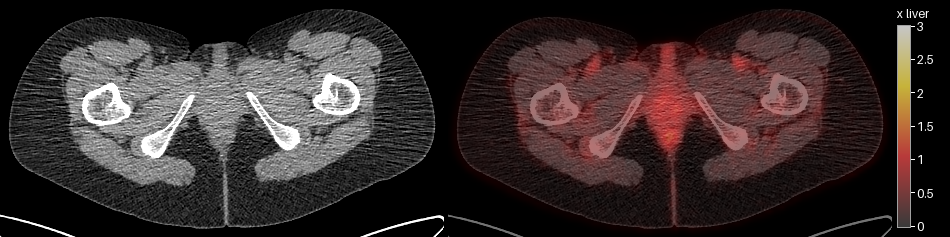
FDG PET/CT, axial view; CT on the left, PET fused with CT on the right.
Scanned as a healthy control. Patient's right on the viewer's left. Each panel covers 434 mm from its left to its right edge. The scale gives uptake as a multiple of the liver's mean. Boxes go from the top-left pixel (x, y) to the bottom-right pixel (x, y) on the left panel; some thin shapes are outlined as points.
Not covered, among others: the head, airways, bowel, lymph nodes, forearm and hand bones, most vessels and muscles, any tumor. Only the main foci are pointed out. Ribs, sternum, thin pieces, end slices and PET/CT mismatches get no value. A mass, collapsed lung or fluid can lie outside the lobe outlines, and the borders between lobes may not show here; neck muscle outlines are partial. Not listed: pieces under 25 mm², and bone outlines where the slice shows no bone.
The slice passes through the pelvis.
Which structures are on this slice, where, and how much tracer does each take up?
[{"structure": "left gluteus maximus", "location": "(259, 120) to (369, 181)", "uptake": "mean uptake 0.3 times the liver's"}, {"structure": "right gluteus maximus", "location": "(76, 129) to (193, 184)", "uptake": "mean uptake 0.2 times the liver's"}, {"structure": "left iliopsoas", "location": "(311, 71) to (321, 81)"}, {"structure": "left inferior pubic (ischiopubic) ramus and ischium", "location": "outline (248, 91) (255, 95) (271, 119) (298, 131) (299, 142) (295, 147) (289, 150) (280, 147) (246, 98) (245, 92)", "uptake": "mean uptake 0.5 times the liver's"}, {"structure": "right inferior pubic (ischiopubic) ramus and ischium", "location": "outline (191, 94) (195, 96) (170, 135) (164, 151) (158, 158) (143, 153) (140, 145) (143, 137) (169, 125) (183, 100)", "uptake": "mean uptake 0.5 times the liver's"}, {"structure": "left femur", "location": "(314, 73) to (360, 115)", "uptake": "mean uptake 0.4 times the liver's"}, {"structure": "right femur", "location": "(82, 83) to (129, 125)", "uptake": "mean uptake 0.4 times the liver's"}]